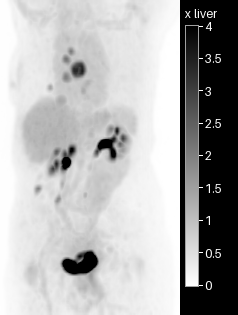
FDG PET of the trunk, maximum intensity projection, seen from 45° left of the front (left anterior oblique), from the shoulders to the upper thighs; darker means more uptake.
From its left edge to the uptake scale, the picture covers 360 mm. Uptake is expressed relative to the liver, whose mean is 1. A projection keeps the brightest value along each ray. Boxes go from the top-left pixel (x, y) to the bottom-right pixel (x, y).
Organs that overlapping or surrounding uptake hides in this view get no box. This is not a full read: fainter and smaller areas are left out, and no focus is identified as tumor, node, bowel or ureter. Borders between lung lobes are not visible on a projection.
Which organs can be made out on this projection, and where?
| Structure | Location | Uptake |
|---|---|---|
| liver | (18, 98) to (85, 165) | around 1.1 on the scale as projected |
| spleen | (101, 105) to (137, 145) | around 0.8 on the scale as projected |
| left kidney | (92, 124) to (130, 168) | peak above the display maximum of 4 x liver |
| right kidney | (45, 143) to (81, 183) | peak above the display maximum of 4 x liver |
| bladder | (59, 249) to (100, 275) | peak above the display maximum of 4 x liver |
Focal uptake in the chest, near the midline, at (70, 59) to (87, 78): up to 3.5 x liver. A focus of increased uptake lies in the chest, right of the midline, at (62, 54) to (71, 65); up to 2.1 x liver. Focal uptake in the chest, near the midline, at (67, 47) to (75, 55): up to 2.0 x liver. There is a focus of increased uptake in the right lung field, in or next to the lower lobe of the right lung (up to 2.0 x liver), at (61, 72) to (71, 82).